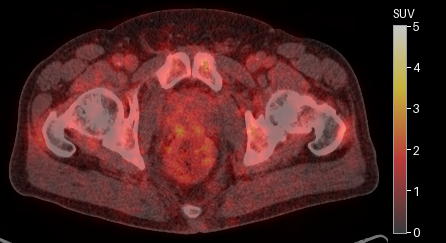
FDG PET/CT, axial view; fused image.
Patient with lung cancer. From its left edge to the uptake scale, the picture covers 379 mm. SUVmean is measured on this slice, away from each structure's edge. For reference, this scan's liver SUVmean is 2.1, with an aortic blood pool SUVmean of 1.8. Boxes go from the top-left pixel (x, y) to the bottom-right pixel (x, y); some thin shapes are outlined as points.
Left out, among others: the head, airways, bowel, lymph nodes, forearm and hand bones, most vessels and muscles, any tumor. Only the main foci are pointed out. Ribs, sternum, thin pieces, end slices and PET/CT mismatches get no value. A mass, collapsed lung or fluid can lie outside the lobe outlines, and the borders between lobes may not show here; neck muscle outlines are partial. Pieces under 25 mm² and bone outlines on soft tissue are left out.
Pelvic level.
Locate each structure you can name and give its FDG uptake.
| Structure | Location | Uptake |
|---|---|---|
| right femoral artery | (113, 55) to (123, 65) | - |
| left femoral vein | (246, 56) to (259, 69) | - |
| right femoral vein | (124, 55) to (137, 69) | - |
| left gluteus maximus | (218, 150) to (360, 215) | mean SUV 0.7 |
| right gluteus maximus | (30, 153) to (165, 219) | mean SUV 0.6 |
| left iliopsoas muscle | (269, 64) to (309, 92) | mean SUV 1.0 |
| right iliopsoas muscle | (81, 61) to (116, 82) | mean SUV 1.1 |
| left acetabulum and ischium | (244, 110) to (285, 165) | mean SUV 1.4 |
| left pubis | (193, 52) to (222, 91) | mean SUV 1.7 |
| right acetabulum and ischium | (103, 89) to (143, 168) | mean SUV 1.4 |
| right pubis | (157, 53) to (189, 88) | mean SUV 1.7 |
| coccyx or lowest sacrum | (183, 204) to (199, 217) | - |
| left femur | (264, 89) to (345, 154) | mean SUV 0.8 |
| right femur | (42, 87) to (123, 156) | mean SUV 0.7 |